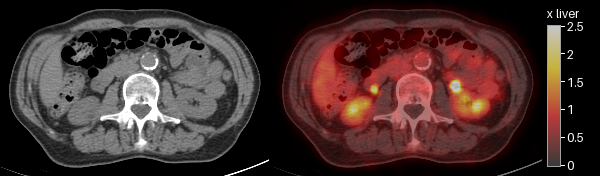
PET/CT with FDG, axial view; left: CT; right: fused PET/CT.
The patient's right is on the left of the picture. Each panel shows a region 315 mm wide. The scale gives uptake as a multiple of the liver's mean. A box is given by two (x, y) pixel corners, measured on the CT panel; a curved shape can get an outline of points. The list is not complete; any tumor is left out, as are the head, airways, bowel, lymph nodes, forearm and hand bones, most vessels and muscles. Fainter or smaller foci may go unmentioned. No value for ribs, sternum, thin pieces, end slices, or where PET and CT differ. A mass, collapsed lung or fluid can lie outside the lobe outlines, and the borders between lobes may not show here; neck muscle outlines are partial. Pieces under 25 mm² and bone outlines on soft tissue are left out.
Abdomen.
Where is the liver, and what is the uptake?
At (39, 43)-(63, 106); here 1.0 times the whole liver's mean.
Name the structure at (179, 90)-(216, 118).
Left kidney, mean uptake 1.5 times the liver's.
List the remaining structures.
Left deep back muscles: (147, 125)-(200, 153); mean uptake 0.3 times the liver's
Left psoas: (162, 82)-(181, 115); mean uptake 0.3 times the liver's
Vertebrae (parts of two levels): outline (135, 74) (148, 75) (155, 80) (158, 86) (155, 103) (157, 110) (162, 115) (177, 119) (177, 123) (149, 118) (143, 122) (139, 132) (138, 124) (131, 116) (122, 125) (114, 119) (101, 119) (123, 110) (126, 104) (123, 86) and (128, 121)-(131, 126); mean uptake 0.7 times the liver's
Right kidney: (68, 96)-(99, 124); mean uptake 1.5 times the liver's
Aorta: (140, 52)-(158, 68); mean uptake 0.7 times the liver's
Right psoas: (100, 85)-(117, 112); mean uptake 0.3 times the liver's
Right deep back muscles: (77, 124)-(135, 153); mean uptake 0.3 times the liver's
Inferior vena cava: (122, 64)-(135, 72)
Increased uptake in or close to the left kidney lies at (178, 81)-(186, 91) and (200, 102)-(206, 108); highest among them: peak above 2.5 times the liver's mean, the top of the scale. Increased uptake in or close to the right kidney lies at (77, 107)-(82, 111); peak uptake 2.3 times the liver's mean.
There is increased uptake at (99, 88)-(103, 91) (peak uptake 2.3 times the liver's mean).